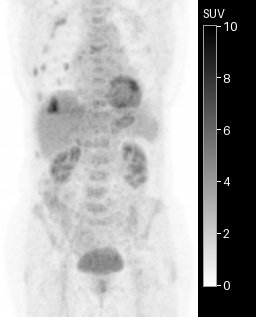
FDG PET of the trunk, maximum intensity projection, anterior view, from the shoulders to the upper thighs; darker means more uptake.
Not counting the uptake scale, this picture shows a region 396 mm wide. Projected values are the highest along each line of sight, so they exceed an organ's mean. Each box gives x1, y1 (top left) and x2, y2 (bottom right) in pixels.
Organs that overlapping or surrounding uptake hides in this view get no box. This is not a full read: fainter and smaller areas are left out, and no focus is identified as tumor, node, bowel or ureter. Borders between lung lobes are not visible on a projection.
From top to bottom:
Heart: x1=72 y1=58 x2=147 y2=110; peak SUV 7.0 in this picture
Liver: x1=33 y1=90 x2=122 y2=157; projected value about SUV 3.1
Spleen: x1=121 y1=102 x2=160 y2=142; projected value about SUV 2.4
Left kidney: x1=117 y1=136 x2=149 y2=187; peak SUV 5.8 in this picture
Right kidney: x1=45 y1=136 x2=86 y2=182; peak SUV 5.4 in this picture
Urinary bladder: x1=76 y1=249 x2=124 y2=275; peak SUV 5.3 in this picture
Focal uptake over the liver, at x1=47 y1=97 x2=61 y2=114: peak SUV 8.2 in this picture.